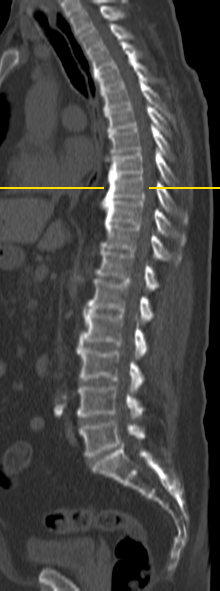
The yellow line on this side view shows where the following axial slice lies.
The line runs through the body of T9.
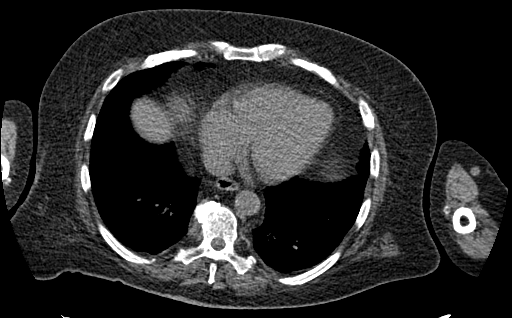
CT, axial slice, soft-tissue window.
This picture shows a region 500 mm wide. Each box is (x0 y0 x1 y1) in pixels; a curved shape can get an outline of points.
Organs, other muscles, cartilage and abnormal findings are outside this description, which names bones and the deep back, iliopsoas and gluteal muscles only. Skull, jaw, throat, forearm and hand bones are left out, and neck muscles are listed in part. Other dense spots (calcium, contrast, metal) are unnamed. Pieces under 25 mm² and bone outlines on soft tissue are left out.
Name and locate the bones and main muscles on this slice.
On this slice:
Part of T8: (209 263 216 282)
T9: (181 202 248 273)
Left rib 5: (328 74 336 84)
Left rib 6: (360 102 373 128)
Left rib 7: (371 151 377 177)
Left rib 8: (355 200 370 230)
Left rib 9: outline 335,254 337,258 330,267 307,281 300,284 284,284 278,281 311,271 and (247 257 253 266)
Right rib 5: (141 52 165 67)
Right rib 6: (103 71 120 90)
Right rib 7: (84 115 94 141)
Right rib 8: (81 166 90 191)
Right rib 9: outline 101,226 127,251 137,257 146,260 154,259 154,261 135,262 124,258 106,241 101,233 and (176 250 185 259)
Sternum: (223 46 261 61)
Left humerus: (453 207 475 233)
Right humerus: (1 156 9 176)
Left paraspinal muscles: (217 263 260 290)
Right paraspinal muscles: (160 260 207 279)